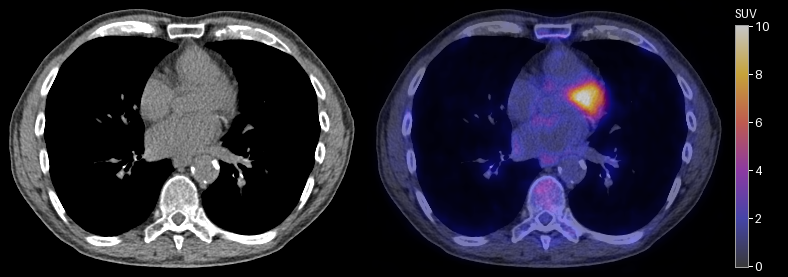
PET/CT with FDG, axial view; CT on the left, PET fused with CT on the right.
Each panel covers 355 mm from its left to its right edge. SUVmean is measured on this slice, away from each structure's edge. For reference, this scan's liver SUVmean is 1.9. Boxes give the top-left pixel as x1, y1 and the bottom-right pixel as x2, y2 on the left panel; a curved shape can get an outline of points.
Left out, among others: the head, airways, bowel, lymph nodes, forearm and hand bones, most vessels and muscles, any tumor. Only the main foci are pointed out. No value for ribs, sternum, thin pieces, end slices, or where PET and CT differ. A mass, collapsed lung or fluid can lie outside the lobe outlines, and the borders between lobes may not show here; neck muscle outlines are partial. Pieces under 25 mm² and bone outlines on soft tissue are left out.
Chest.
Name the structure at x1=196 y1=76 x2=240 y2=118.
Myocardium, SUVmean about 7.9, well above the liver.
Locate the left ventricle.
At x1=193 y1=91 x2=211 y2=110.
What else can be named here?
Left deep back muscles: x1=184 y1=236 x2=232 y2=258; SUVmean about 1.0
Right deep back muscles: x1=127 y1=236 x2=174 y2=256; SUVmean about 1.0
Right atrium: x1=138 y1=71 x2=172 y2=121; SUVmean about 1.4, below the liver
Right ventricle: x1=170 y1=48 x2=221 y2=86; SUVmean about 1.4, below the liver
Vertebrae (parts of two levels): x1=146 y1=176 x2=211 y2=241 and x1=173 y1=234 x2=183 y2=247; SUVmean about 2.5
Left upper lobe: x1=207 y1=40 x2=319 y2=144; SUVmean about 0.4, well below the liver
Left ribs: x1=261 y1=30 x2=289 y2=52 and x1=310 y1=76 x2=325 y2=99 and x1=319 y1=113 x2=328 y2=130 and x1=315 y1=144 x2=323 y2=163 and x1=298 y1=179 x2=312 y2=209 and outline 198,209 218,230 240,236 266,233 274,235 262,243 230,240 219,233 213,234 201,223 196,216
Sternum: x1=167 y1=23 x2=204 y2=37
Right upper lobe: x1=78 y1=37 x2=132 y2=50
Right middle lobe: x1=44 y1=37 x2=175 y2=144; SUVmean about 0.5, well below the liver
Right ribs: x1=90 y1=29 x2=104 y2=38 and x1=41 y1=68 x2=57 y2=95 and x1=35 y1=114 x2=44 y2=135 and x1=41 y1=151 x2=49 y2=173 and x1=50 y1=191 x2=66 y2=221 and x1=87 y1=236 x2=120 y2=244
Left atrium: x1=150 y1=110 x2=218 y2=155; SUVmean about 1.6, below the liver
Aorta: x1=192 y1=154 x2=218 y2=184 and x1=173 y1=97 x2=189 y2=110; SUVmean about 1.4, below the liver
Right lower lobe: x1=47 y1=137 x2=172 y2=235; SUVmean about 0.6, well below the liver
Left lower lobe: x1=202 y1=136 x2=315 y2=233; SUVmean about 0.6, well below the liver